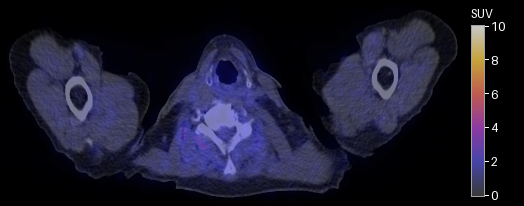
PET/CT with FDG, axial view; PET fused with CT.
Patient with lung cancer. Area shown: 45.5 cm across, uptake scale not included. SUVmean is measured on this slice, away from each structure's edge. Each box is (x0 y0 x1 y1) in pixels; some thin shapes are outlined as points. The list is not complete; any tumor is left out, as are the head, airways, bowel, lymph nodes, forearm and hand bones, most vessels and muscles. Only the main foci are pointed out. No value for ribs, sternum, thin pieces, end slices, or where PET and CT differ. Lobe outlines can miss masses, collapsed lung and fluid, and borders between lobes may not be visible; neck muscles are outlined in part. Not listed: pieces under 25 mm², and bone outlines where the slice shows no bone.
Middle of the neck.
Left deep back muscles (part), (235 141 266 169), SUVmean 1.5. Right deep back muscles (part), (187 144 217 168), SUVmean 1.8. The left humerus is at (372 58 397 99), SUVmean 0.5. The right humerus is at (66 76 92 121), SUVmean 0.6. The cervical vertebrae (parts of three levels) are at (191 105 233 124) and outline 236,117 242,125 253,120 250,134 225,154 210,137 196,131 197,126 208,125 205,120 215,123 218,127 210,130 228,146 237,133 237,126 229,127 226,123 and (225 160 235 173), SUVmean 1.4.